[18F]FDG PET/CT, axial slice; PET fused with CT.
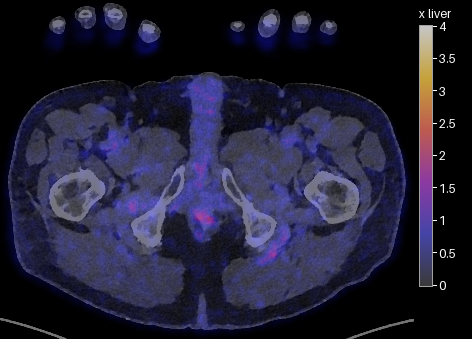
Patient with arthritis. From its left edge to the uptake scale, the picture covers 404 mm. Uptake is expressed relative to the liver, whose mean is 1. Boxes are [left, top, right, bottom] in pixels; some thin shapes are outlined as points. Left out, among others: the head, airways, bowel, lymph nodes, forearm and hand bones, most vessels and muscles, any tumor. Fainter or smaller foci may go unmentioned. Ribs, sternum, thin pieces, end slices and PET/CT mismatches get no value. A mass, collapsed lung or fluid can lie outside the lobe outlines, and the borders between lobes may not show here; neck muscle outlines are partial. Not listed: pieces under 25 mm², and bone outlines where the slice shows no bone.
The slice passes through the pelvis.
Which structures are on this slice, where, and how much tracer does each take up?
Structures:
- Left gluteus maximus: [228, 227, 356, 304]; mean uptake 0.3 times the liver's
- Right gluteus maximus: [49, 227, 181, 303]; mean uptake 0.3 times the liver's
- Left iliopsoas: [306, 161, 319, 175]
- Right iliopsoas: [88, 161, 104, 174]
- Left inferior pubic (ischiopubic) ramus and ischium: outline 224,167 231,172 235,185 248,202 275,221 274,231 263,245 247,243 243,215 224,189 221,179; mean uptake 0.4 times the liver's
- Right inferior pubic (ischiopubic) ramus and ischium: outline 181,166 182,188 165,207 159,243 154,248 147,248 135,237 130,223 157,205 173,172; mean uptake 0.4 times the liver's
- Left femur: [304, 170, 360, 222]; mean uptake 0.2 times the liver's
- Right femur: [49, 169, 105, 220]; mean uptake 0.2 times the liver's